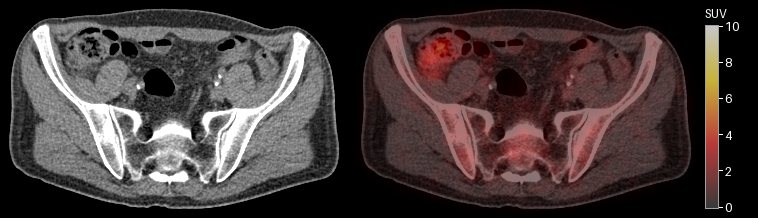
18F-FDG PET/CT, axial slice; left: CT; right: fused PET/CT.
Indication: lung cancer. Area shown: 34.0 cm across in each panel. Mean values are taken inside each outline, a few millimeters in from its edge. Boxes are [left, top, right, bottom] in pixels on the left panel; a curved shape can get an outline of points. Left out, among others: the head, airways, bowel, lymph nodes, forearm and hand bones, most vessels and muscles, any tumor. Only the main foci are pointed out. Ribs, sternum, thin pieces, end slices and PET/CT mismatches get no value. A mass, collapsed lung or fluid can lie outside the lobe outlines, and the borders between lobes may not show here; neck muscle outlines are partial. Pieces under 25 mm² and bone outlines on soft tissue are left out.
Pelvic level.
On this slice:
- Right iliac artery: [126, 77, 136, 84]
- Left iliac vein: [212, 86, 225, 99]
- Right iliac vein: [123, 83, 136, 94]
- Left deep back muscles: [178, 182, 202, 196]; SUVmean 0.8
- Right deep back muscles: [132, 177, 163, 194]; SUVmean 0.7
- Left gluteus maximus: outline 297,134 307,135 310,143 310,156 304,164 272,174 234,193 218,193 218,189 252,160; SUVmean 0.6
- Right gluteus maximus: outline 37,123 45,123 59,132 72,148 105,169 123,191 100,187 44,164 35,148; SUVmean 0.5
- Left gluteus medius: outline 312,66 319,69 320,88 311,113 296,127 275,137 256,153 248,154 255,132 294,99; SUVmean 0.7
- Right gluteus medius: outline 26,65 34,66 42,74 43,81 53,93 90,131 93,137 90,148 81,147 35,110 23,81; SUVmean 0.6
- Left gluteus minimus: [274, 92, 294, 111]
- Right gluteus minimus: [41, 69, 65, 99]
- Left iliopsoas: [223, 54, 290, 107]; SUVmean 0.8
- Right iliopsoas: [58, 62, 127, 101]; SUVmean 0.9
- Left ilium: outline 295,32 308,40 296,84 282,101 260,118 236,167 227,178 217,181 221,137 234,122 235,109 256,108 277,91 288,71; SUVmean 1.6
- Right ilium: outline 43,25 48,26 54,61 66,85 87,102 108,106 111,124 119,140 120,178 104,164 91,126 81,109 47,73 32,34; SUVmean 1.6
- Sacrum: [111, 108, 234, 184]; SUVmean 1.4